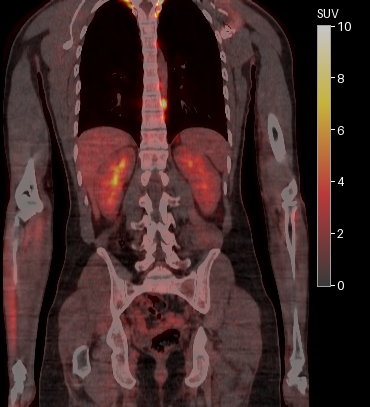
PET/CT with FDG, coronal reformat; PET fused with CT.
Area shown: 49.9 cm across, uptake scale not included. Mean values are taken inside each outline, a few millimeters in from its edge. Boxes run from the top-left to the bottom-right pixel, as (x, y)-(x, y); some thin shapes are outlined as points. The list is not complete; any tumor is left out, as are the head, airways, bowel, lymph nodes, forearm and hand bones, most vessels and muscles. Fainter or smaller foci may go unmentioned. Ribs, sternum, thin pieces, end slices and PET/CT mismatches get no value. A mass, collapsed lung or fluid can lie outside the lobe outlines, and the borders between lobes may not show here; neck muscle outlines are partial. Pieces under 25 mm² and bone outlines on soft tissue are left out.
The plane lies in the back part of the trunk.
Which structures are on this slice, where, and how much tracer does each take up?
Anatomy and uptake:
Left kidney: (178, 153)-(219, 213); SUVmean 2.8, above the liver
Right kidney: (94, 147)-(134, 213); SUVmean 3.0, above the liver
Liver: outline (99, 126) (117, 128) (120, 132) (128, 135) (129, 141) (128, 145) (112, 150) (107, 159) (96, 170) (92, 182) (93, 201) (97, 209) (96, 218) (86, 184) (82, 178) (79, 140) (83, 132); SUVmean 2.0
Left lower lobe: (157, 39)-(227, 141); SUVmean 0.4, well below the liver
Right lower lobe: (77, 46)-(142, 145); SUVmean 0.5, well below the liver
Left upper lobe: (157, 0)-(218, 59); SUVmean 0.2, well below the liver
Right upper lobe: (80, 0)-(140, 76); SUVmean 0.3, well below the liver
Spleen: (180, 128)-(225, 169); SUVmean 1.5, below the liver
Aorta: (157, 53)-(167, 97)
Left gluteus maximus: (223, 289)-(259, 360) and (222, 389)-(242, 406) and (243, 372)-(248, 381); SUVmean 0.7
Right gluteus maximus: (60, 295)-(79, 348); SUVmean 0.7
Left gluteus medius: (211, 254)-(234, 322); SUVmean 0.7
Right gluteus medius: (72, 253)-(105, 343); SUVmean 0.9
Right psoas: (127, 174)-(138, 208) and (129, 212)-(132, 218); SUVmean 0.7
Right iliacus: (110, 256)-(123, 274)
Left hip bone: (185, 326)-(207, 387); SUVmean 0.9
Left ilium: (193, 247)-(219, 313); SUVmean 1.2
Right hip bone: outline (97, 247) (104, 249) (114, 273) (123, 282) (124, 297) (128, 303) (118, 314) (118, 320) (126, 340) (128, 371) (134, 379) (132, 387) (129, 388) (120, 385) (113, 374) (112, 349) (106, 343) (106, 335) (112, 324) (110, 310) (111, 284) (107, 265) (97, 253); SUVmean 1.0
Sacrum: (125, 272)-(196, 304); SUVmean 1.3
Right femur: (73, 346)-(89, 378); SUVmean 0.3
Left humerus: (268, 114)-(284, 162) and (281, 179)-(296, 201); SUVmean 0.3
Right humerus: (15, 158)-(41, 211); SUVmean 0.3
Left scapula: (221, 26)-(231, 39) and (210, 0)-(213, 6) and (219, 9)-(225, 13)
Right scapula: outline (81, 0) (84, 1) (76, 12) (71, 25) (72, 43) (69, 48) (63, 48) (63, 44) (70, 38) (69, 26)
Vertebrae (parts of 16 levels): (126, 0)-(140, 4) and (149, 0)-(157, 3) and (134, 2)-(156, 24) and (140, 23)-(156, 36) and (142, 37)-(156, 50) and (143, 51)-(156, 64) and (144, 65)-(157, 80) and (143, 81)-(158, 94) and (142, 96)-(161, 111) and (141, 112)-(165, 127) and (140, 130)-(166, 146) and (139, 151)-(167, 169) and (141, 172)-(150, 185) and (160, 172)-(167, 185) and (159, 193)-(178, 222) and (139, 195)-(151, 211) and (158, 212)-(174, 243) and outline (143, 216) (146, 216) (149, 225) (154, 223) (155, 229) (151, 243) (147, 236) (146, 227) (133, 229) (130, 225) (131, 223) (138, 223) and outline (171, 233) (173, 233) (174, 241) (178, 246) (172, 245) (170, 247) (170, 253) (167, 257) (165, 251) (161, 246) (161, 242) (165, 246) (168, 246) (169, 242) (171, 241) and (132, 235)-(155, 253) and (135, 253)-(152, 271) and (166, 253)-(189, 269) and (147, 267)-(170, 274); SUVmean 1.5
Right ribs: (91, 0)-(109, 11) and (132, 9)-(135, 15) and (80, 26)-(86, 38) and (76, 47)-(80, 57) and (74, 65)-(78, 76) and (76, 81)-(79, 94) and (75, 102)-(78, 115) and (74, 123)-(77, 136) and (74, 146)-(76, 160) and (77, 172)-(80, 185) and (85, 196)-(86, 204)
Left ribs: (157, 5)-(160, 11) and (202, 11)-(211, 22) and (215, 32)-(220, 43) and (220, 53)-(224, 62) and (222, 68)-(226, 80) and (223, 88)-(227, 99) and (225, 107)-(228, 118) and (227, 132)-(231, 145) and (227, 158)-(230, 171) and (224, 184)-(226, 194)
On PET there is increased uptake at (188, 160)-(192, 166) and (202, 184)-(205, 188), in or next to the left kidney (highest among them: peak SUV 5.3 in this picture). On PET there is increased uptake at (104, 158)-(125, 201), in or next to the right kidney (peak SUV 7.7 in this picture).
Focal uptake in the chest, left of the midline, next to the left upper lobe and the spine, at (155, 0)-(164, 6): peak above SUV 10, the top of the scale. A focus of increased uptake lies in the chest, left of the midline, next to the left lower lobe and the spine, at (160, 98)-(166, 120); peak above SUV 10, the top of the scale. There is a focus of increased uptake in the right lung field, in or next to the right upper lobe (peak above SUV 10, the top of the scale), at (119, 0)-(134, 8). A focus of increased uptake lies in the chest, left of the midline, next to the spine and the left upper lobe, at (154, 11)-(159, 17); peak SUV 7.7 in this picture. At the edge of a vertebra, degenerative change or muscle can take up FDG; infection, inflammation or a tumor can look the same.